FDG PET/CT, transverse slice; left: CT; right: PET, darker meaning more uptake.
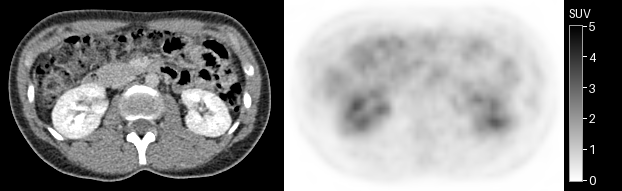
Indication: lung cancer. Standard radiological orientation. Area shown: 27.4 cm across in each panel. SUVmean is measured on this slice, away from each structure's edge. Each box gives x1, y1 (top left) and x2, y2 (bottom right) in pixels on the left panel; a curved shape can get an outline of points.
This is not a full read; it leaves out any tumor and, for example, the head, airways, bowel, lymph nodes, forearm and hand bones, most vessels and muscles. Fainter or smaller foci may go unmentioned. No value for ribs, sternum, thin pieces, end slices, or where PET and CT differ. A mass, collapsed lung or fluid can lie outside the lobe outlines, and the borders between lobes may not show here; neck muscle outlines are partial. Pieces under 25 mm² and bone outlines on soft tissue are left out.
The slice passes through the abdomen.
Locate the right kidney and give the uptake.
At x1=51 y1=83 x2=107 y2=138; SUVmean 2.2.
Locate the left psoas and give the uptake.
At x1=164 y1=96 x2=180 y2=127; SUVmean 1.0.
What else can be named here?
Left ribs: x1=245 y1=68 x2=252 y2=73 and x1=244 y1=93 x2=249 y2=106 and x1=230 y1=122 x2=238 y2=132
Right ribs: x1=28 y1=87 x2=33 y2=99 and x1=48 y1=128 x2=61 y2=138
Right psoas: x1=104 y1=99 x2=117 y2=127
Right deep back muscles: x1=70 y1=137 x2=137 y2=170; SUVmean 0.5
Vertebrae (parts of two levels): x1=125 y1=85 x2=157 y2=95 and x1=127 y1=133 x2=153 y2=163
Inferior vena cava: x1=113 y1=74 x2=133 y2=87
Left deep back muscles: x1=148 y1=136 x2=212 y2=167; SUVmean 0.6
Left kidney: x1=181 y1=88 x2=230 y2=136; SUVmean 2.1
Aorta: x1=145 y1=73 x2=158 y2=86